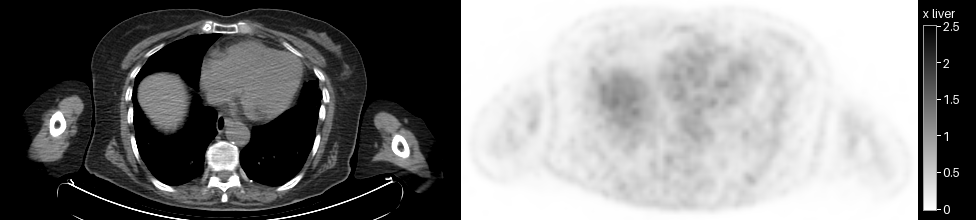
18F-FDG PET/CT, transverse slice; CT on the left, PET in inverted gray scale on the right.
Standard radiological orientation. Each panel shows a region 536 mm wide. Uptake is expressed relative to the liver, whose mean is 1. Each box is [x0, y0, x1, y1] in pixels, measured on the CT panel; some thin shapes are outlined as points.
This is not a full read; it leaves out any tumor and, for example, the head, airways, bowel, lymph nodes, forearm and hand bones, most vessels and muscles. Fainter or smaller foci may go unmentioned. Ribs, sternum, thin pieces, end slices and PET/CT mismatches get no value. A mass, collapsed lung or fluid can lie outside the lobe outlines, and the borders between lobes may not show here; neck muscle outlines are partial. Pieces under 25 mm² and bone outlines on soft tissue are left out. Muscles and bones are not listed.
Level of the lung bases and upper abdomen.
| Structure | Location | Uptake |
|---|---|---|
| liver | [137, 72, 187, 131] | mean uptake on this slice 1.0 times the whole liver's mean |
| left lower lobe | [239, 100, 319, 185] | mean uptake 0.4 times the liver's |
| right lower lobe | [132, 89, 217, 184] | mean uptake 0.4 times the liver's |
| right middle lobe | [136, 34, 219, 85] | mean uptake 0.3 times the liver's |
| left upper lobe | [301, 80, 322, 102] | - |
| myocardium | outline 281,51 291,53 300,60 303,68 301,81 291,103 282,113 273,118 260,119 251,110 268,111 284,99 297,74 296,63 289,57 272,60 247,87 243,98 240,85 258,62 | - |
| right atrium | [200, 60, 237, 103] | mean uptake 0.8 times the liver's |
| left ventricle | [244, 58, 296, 111] | mean uptake 0.7 times the liver's |
| right ventricle | [216, 41, 277, 86] | mean uptake 0.7 times the liver's |
| aorta | [225, 121, 250, 145] | mean uptake 0.8 times the liver's |
| inferior vena cava | [206, 97, 218, 104] | - |